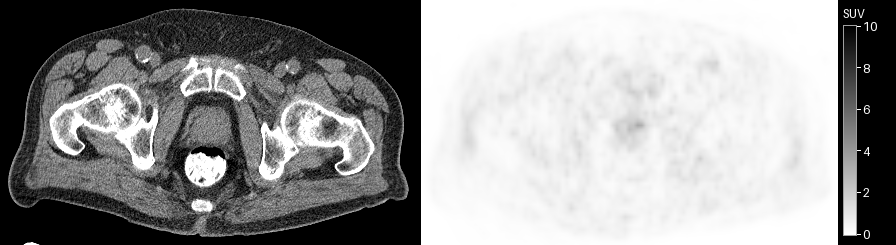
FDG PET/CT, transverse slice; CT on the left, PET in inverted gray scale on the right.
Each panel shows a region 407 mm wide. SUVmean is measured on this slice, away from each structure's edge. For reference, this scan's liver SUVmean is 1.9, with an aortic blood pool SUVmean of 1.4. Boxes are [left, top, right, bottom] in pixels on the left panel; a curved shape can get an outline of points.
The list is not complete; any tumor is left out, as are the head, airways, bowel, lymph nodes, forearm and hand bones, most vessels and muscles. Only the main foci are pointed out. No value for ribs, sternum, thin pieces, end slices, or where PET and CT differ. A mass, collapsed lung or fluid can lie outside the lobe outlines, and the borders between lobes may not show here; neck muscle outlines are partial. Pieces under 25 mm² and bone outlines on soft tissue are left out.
Pelvic level.
Anatomy and uptake:
Left femoral artery: [287, 59, 300, 74]
Right femoral artery: [136, 45, 150, 61]
Left femoral vein: [274, 62, 286, 75]
Right femoral vein: [150, 53, 160, 64]
Left gluteus maximus: [228, 173, 381, 220]; mean SUV 0.6
Right gluteus maximus: [39, 152, 176, 217]; mean SUV 0.5
Left iliopsoas muscle: [299, 75, 338, 108]; mean SUV 0.5
Right iliopsoas muscle: [102, 56, 136, 78]; mean SUV 0.6
Left acetabulum and ischium: [259, 122, 298, 180]; mean SUV 0.7
Left pubis: [214, 64, 246, 100]; mean SUV 1.1
Right acetabulum and ischium: [116, 109, 156, 169]; mean SUV 0.6
Right pubis: [181, 58, 212, 95]; mean SUV 1.1
Coccyx or lowest sacrum: [191, 199, 212, 211]
Left femur: [280, 97, 374, 175]; mean SUV 0.3
Right femur: [50, 83, 141, 154]; mean SUV 0.4